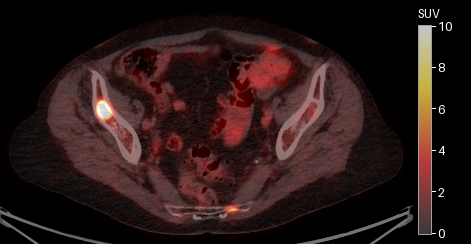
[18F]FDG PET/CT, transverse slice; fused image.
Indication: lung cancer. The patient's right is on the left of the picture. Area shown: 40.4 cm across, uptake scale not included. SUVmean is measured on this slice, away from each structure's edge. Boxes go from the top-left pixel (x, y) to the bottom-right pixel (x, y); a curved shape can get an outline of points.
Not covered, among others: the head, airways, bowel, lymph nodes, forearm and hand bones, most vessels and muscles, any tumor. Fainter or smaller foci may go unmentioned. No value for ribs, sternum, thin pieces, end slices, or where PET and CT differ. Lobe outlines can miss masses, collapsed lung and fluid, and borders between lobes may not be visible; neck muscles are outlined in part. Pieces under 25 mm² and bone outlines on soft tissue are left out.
The slice passes through the pelvis.
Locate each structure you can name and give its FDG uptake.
Structures:
- Left external iliac artery: (265, 108) to (270, 115)
- Right iliac artery: (142, 119) to (149, 128)
- Left external iliac vein: (262, 113) to (270, 126)
- Left gluteus maximus: outline (338, 148) (347, 149) (347, 158) (341, 168) (303, 184) (265, 209) (256, 210) (257, 201) (294, 168); mean SUV 0.9
- Right gluteus maximus: outline (65, 144) (82, 148) (119, 170) (150, 192) (169, 216) (155, 215) (79, 169) (66, 153); mean SUV 0.9
- Left gluteus medius: outline (343, 81) (353, 87) (358, 98) (360, 120) (357, 131) (337, 146) (297, 160) (306, 143) (339, 113); mean SUV 0.9
- Right gluteus medius: outline (62, 84) (71, 88) (71, 106) (76, 117) (120, 159) (120, 164) (92, 149) (72, 144) (55, 133) (50, 122) (50, 109) (54, 94); mean SUV 0.9
- Left gluteus minimus: outline (332, 72) (342, 79) (336, 109) (322, 126) (301, 141) (305, 130) (325, 106) (325, 82); mean SUV 0.8
- Right gluteus minimus: outline (80, 77) (84, 77) (88, 84) (90, 108) (113, 138) (114, 145) (107, 143) (79, 112) (74, 95); mean SUV 0.7
- Left iliopsoas muscle: outline (313, 68) (316, 71) (305, 99) (288, 118) (279, 121) (273, 112) (274, 101) (283, 99); mean SUV 0.9
- Right iliopsoas muscle: (105, 82) to (141, 125); mean SUV 0.8
- Left iliac bone: outline (325, 63) (329, 65) (323, 81) (323, 107) (303, 131) (292, 152) (282, 160) (276, 153) (279, 132) (306, 100) (316, 73); mean SUV 1.5
- Right iliac bone: outline (91, 70) (101, 77) (113, 109) (135, 132) (140, 145) (136, 163) (122, 155) (114, 136) (94, 113); mean SUV 1.4 away from the focus
- Sacrum: (165, 202) to (251, 219)
There is a focus of increased uptake in the right iliac bone (peak above the display maximum of SUV 10), at (96, 100) to (112, 119).